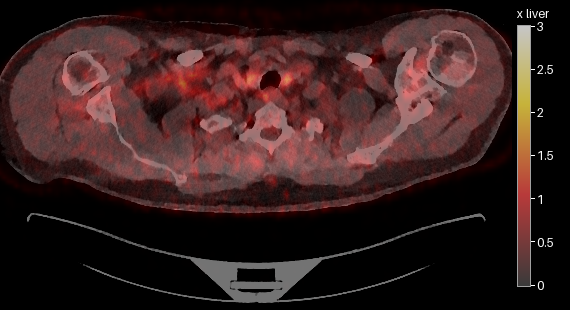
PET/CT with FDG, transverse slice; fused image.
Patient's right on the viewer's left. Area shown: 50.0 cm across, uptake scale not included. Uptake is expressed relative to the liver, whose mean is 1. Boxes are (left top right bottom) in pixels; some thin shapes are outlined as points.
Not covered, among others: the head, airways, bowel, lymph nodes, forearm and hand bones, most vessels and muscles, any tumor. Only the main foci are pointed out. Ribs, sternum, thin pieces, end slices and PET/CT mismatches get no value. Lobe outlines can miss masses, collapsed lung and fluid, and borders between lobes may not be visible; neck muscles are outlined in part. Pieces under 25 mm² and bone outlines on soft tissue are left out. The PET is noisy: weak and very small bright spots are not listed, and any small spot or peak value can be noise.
Lower neck and top of the chest.
| Structure | Location | Uptake |
|---|---|---|
| left thyroid lobe | (281 70 292 86) | - |
| right thyroid lobe | (247 67 266 87) | - |
| left deep back muscles | (277 140 308 173) | mean uptake 0.5 times the liver's |
| right deep back muscles | (232 145 265 173) | mean uptake 0.6 times the liver's |
| left clavicle | (345 52 370 67) | - |
| right clavicle | (178 48 205 66) | - |
| left humerus | (427 29 476 86) | mean uptake 0.4 times the liver's |
| right humerus | (61 50 106 95) | mean uptake 0.4 times the liver's |
| left scapula | outline 411,47 417,47 413,69 420,72 426,68 446,88 446,94 431,97 429,114 410,124 380,158 370,163 350,163 348,156 356,148 378,144 401,123 402,105 398,101 396,76 405,53 | mean uptake 0.5 times the liver's |
| right scapula | outline 104,87 109,88 109,101 123,140 140,158 165,165 176,174 183,174 185,180 176,183 168,170 138,160 111,124 93,120 87,112 87,102 | mean uptake 0.5 times the liver's |
| vertebrae (parts of two levels) | (255 102 284 117) and outline 281,116 288,127 296,130 311,128 314,131 311,140 287,138 272,155 261,144 242,140 256,119 275,121 | mean uptake 0.4 times the liver's |
| right rib | (200 116 246 131) | - |
| left rib | (306 119 322 131) | - |